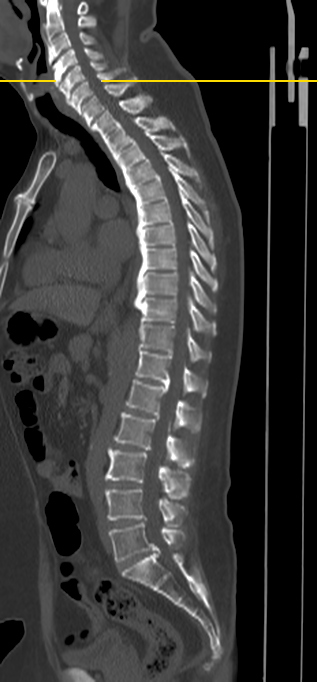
The yellow line on this side view shows where the following axial slice lies.
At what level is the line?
The line runs through the body of C5.
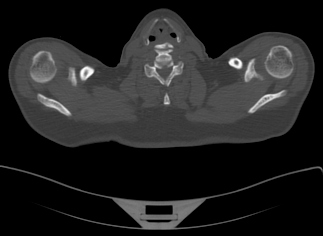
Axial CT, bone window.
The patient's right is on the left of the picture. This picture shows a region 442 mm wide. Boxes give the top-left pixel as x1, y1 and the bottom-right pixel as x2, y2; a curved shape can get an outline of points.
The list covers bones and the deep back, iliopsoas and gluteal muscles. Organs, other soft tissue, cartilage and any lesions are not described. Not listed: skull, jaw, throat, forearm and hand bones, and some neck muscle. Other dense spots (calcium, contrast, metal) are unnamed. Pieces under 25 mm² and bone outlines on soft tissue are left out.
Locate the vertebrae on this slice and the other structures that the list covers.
| Structure | Location |
|---|---|
| C5 vertebra | x1=155 y1=49 x2=171 y2=63 |
| part of C6 | x1=144 y1=61 x2=183 y2=85 and x1=167 y1=61 x2=173 y2=66 |
| part of C7 | x1=164 y1=94 x2=170 y2=104 |
| left clavicle | x1=229 y1=57 x2=243 y2=69 |
| right clavicle | x1=78 y1=65 x2=93 y2=80 |
| left humerus | x1=264 y1=45 x2=293 y2=79 |
| right humerus | x1=29 y1=50 x2=57 y2=84 |
| left scapula | x1=243 y1=58 x2=265 y2=82 and outline 282,90 285,90 284,94 272,99 254,111 248,112 262,95 |
| right scapula | outline 38,93 61,103 70,115 44,104 38,98 and x1=60 y1=66 x2=78 y2=86 |
| left deep back muscles (part) | x1=171 y1=79 x2=187 y2=103 |
| right deep back muscles (part) | x1=139 y1=81 x2=159 y2=102 |